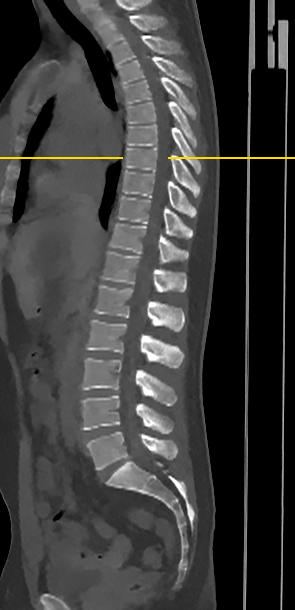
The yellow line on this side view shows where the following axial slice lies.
Level: T8.
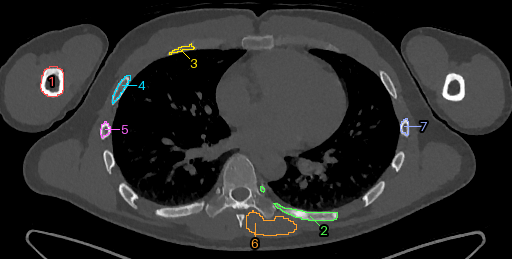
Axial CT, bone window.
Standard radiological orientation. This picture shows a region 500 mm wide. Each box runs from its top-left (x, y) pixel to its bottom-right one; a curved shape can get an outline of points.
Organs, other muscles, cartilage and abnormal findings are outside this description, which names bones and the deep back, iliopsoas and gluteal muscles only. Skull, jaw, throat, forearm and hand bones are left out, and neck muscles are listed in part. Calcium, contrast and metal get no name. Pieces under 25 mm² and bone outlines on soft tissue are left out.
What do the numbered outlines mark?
1: right humerus
2: left 8th rib
3: right 3rd rib
4: right 4th rib
5: right 5th rib
6: left deep back muscles
7: left 5th rib
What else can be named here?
Part of T7: (236, 215) to (243, 226)
T8 vertebra: (204, 155) to (275, 219)
Left 3rd rib: (326, 44) to (334, 49)
Left 4th rib: (378, 70) to (396, 97)
Left 6th rib: (392, 150) to (404, 171)
Left 7th rib: (365, 181) to (385, 205)
Right 6th rib: (103, 149) to (113, 172)
Right 7th rib: (118, 183) to (136, 208)
Right 8th rib: (154, 201) to (206, 217)
Sternum: (241, 35) to (275, 49)
Left humerus: (442, 72) to (466, 101)
Right deep back muscles: (192, 210) to (236, 235)